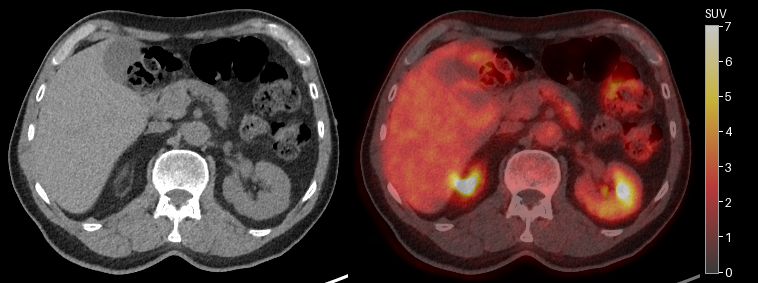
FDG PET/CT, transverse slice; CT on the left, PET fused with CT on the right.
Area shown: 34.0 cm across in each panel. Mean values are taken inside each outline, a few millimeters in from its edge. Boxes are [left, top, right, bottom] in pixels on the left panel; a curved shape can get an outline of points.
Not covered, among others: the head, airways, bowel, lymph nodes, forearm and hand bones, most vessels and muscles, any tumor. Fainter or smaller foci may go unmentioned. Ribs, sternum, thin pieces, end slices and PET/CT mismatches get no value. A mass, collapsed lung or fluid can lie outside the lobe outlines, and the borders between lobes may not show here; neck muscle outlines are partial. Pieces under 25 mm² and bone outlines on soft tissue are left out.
Abdominal level.
On this slice:
- Gallbladder: [103, 40, 142, 83]; SUVmean 2.2
- Left kidney: [223, 161, 290, 219]; SUVmean 3.8
- Liver: [34, 37, 148, 213]; SUVmean 2.5
- Pancreas: [155, 80, 220, 117]; SUVmean 1.5
- Aorta: [183, 121, 210, 145]; SUVmean 2.3
- Inferior vena cava: [149, 121, 170, 133]
- Left deep back muscles: [183, 212, 248, 254]; SUVmean 0.7
- Right deep back muscles: [88, 213, 167, 253]; SUVmean 0.6
- Left psoas: [208, 185, 211, 195]
- Right psoas: [146, 180, 152, 195]
- Vertebrae (parts of two levels): [153, 150, 207, 218] and outline 166,204 177,212 187,206 191,209 192,215 184,216 176,224 178,241 168,238 174,229 174,221 162,214; SUVmean 1.7
- Right ribs: [36, 85, 43, 100] and [28, 125, 33, 139] and [36, 184, 48, 203] and [83, 224, 100, 230]
- Left ribs: [301, 57, 309, 63] and [310, 84, 317, 98] and [318, 122, 323, 136] and [303, 183, 315, 200] and [250, 230, 269, 235]
On PET there is increased uptake at [264, 173, 282, 208], in or next to the left kidney (peak above SUV 7, the top of the scale).
There is increased uptake at [97, 171, 128, 196] (peak above SUV 7, the top of the scale).